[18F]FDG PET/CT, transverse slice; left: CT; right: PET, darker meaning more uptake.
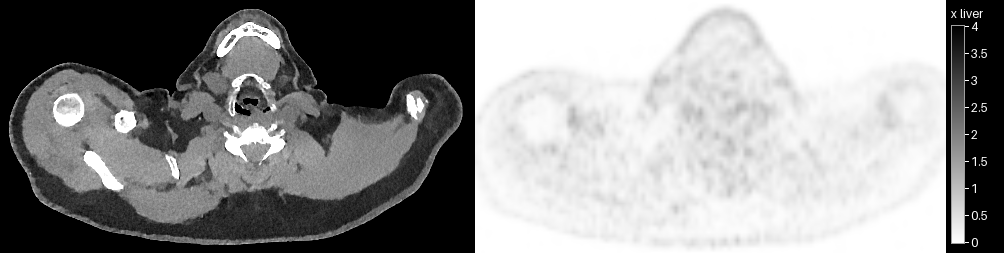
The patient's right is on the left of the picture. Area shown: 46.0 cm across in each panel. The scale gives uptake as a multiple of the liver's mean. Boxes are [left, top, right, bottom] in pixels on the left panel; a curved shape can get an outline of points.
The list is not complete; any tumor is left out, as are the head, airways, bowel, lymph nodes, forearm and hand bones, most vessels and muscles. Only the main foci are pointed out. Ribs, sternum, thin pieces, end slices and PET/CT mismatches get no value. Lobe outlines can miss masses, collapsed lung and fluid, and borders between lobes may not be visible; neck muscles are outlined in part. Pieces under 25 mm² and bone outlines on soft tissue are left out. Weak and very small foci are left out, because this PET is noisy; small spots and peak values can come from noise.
Level of the middle cervical spine.
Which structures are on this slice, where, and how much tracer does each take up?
The left deep back muscles (part) are at [264, 156, 287, 183], mean uptake 0.4 times the liver's. Right deep back muscles (part), [216, 160, 244, 184], mean uptake 0.4 times the liver's. Left clavicle: [402, 93, 417, 120]. Right clavicle [114, 110, 138, 132]: mean uptake 0.5 times the liver's. Right humerus, [50, 90, 89, 129], mean uptake 0.1 times the liver's. Left scapula: [417, 93, 440, 114]. Right scapula, outline 87,152 95,152 103,159 113,177 126,188 126,192 110,191 105,186 104,178 85,160 and [165, 159, 176, 180], mean uptake 0.4 times the liver's. The cervical vertebrae (parts of two levels) are at [223, 127, 284, 144] and [271, 141, 285, 152] and [228, 141, 239, 149] and [223, 144, 241, 155], mean uptake 0.7 times the liver's.